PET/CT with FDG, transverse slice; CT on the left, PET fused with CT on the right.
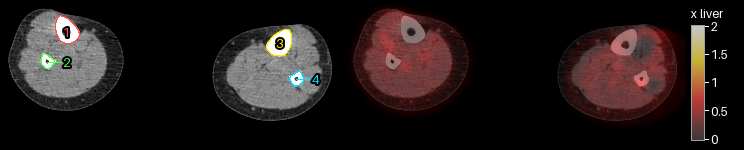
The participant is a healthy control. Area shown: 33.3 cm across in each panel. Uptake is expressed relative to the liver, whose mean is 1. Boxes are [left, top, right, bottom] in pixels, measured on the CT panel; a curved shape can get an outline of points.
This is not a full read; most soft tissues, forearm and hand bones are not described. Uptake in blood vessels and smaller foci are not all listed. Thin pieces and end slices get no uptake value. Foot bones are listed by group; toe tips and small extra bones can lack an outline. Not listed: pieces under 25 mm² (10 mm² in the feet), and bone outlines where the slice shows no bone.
Lower legs.
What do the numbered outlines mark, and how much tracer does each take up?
1: right tibia, mean uptake 0.1 times the liver's
2: right fibula
3: left tibia, mean uptake 0.3 times the liver's
4: left fibula